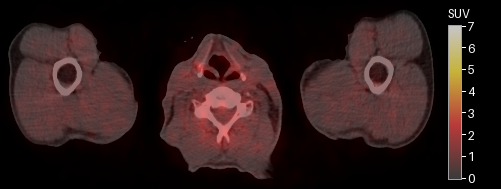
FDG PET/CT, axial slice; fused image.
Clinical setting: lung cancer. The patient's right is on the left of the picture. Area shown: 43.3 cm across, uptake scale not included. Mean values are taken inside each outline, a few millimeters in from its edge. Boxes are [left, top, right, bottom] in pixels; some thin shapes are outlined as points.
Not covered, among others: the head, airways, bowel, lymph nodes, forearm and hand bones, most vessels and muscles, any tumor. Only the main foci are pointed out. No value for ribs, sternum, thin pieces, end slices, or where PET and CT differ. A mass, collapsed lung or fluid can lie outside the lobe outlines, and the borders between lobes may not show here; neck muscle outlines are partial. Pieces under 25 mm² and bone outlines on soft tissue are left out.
The slice passes through the middle of the neck.
[{"structure": "left paraspinal muscles (part)", "location": "[234, 132, 242, 143]"}, {"structure": "right paraspinal muscles (part)", "location": "[195, 133, 207, 145]"}, {"structure": "left humerus", "location": "[364, 56, 392, 95]", "uptake": "mean SUV 0.7"}, {"structure": "right humerus", "location": "[53, 58, 81, 96]", "uptake": "mean SUV 0.6"}, {"structure": "cervical vertebrae (parts of two levels)", "location": "[212, 87, 233, 97] and outline 209,92 214,93 215,100 224,101 234,92 238,93 240,104 253,103 250,114 234,120 219,142 219,127 207,117 197,117 192,102 204,103"}]